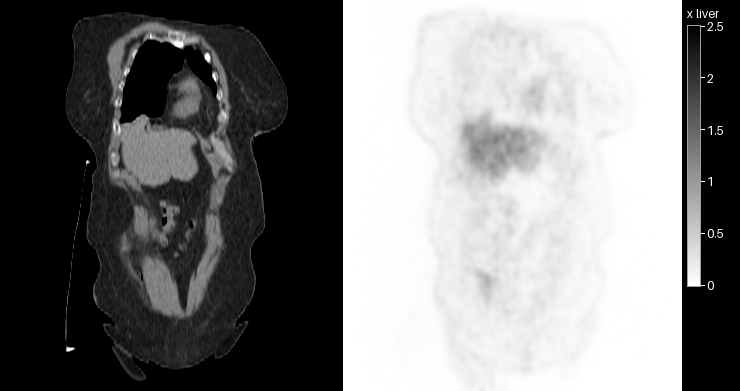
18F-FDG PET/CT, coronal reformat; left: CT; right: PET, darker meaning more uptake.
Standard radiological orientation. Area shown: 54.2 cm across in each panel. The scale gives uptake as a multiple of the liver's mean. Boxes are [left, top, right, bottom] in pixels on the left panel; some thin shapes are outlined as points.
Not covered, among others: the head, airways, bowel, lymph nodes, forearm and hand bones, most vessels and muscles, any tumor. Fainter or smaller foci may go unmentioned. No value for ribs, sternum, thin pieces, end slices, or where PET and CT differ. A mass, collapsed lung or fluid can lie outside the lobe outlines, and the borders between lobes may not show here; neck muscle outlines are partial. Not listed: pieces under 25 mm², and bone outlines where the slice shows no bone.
The plane lies in the front part of the trunk.
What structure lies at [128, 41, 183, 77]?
Right upper lobe, mean uptake 0.2 times the liver's.
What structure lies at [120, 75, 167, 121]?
Right middle lobe, mean uptake 0.2 times the liver's.
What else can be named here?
Sternum: [168, 31, 185, 46]
Right ventricle: [174, 78, 201, 115]; mean uptake 0.5 times the liver's
Right ribs: [133, 50, 135, 58] and [124, 69, 128, 74] and [119, 81, 123, 90] and [116, 94, 121, 105] and [113, 119, 119, 134]
Liver: [120, 113, 199, 187]; mean uptake on this slice 0.9 times the whole liver's mean
Left ribs: [206, 56, 209, 58] and [213, 72, 216, 80] and [217, 88, 221, 99]
Left upper lobe: outline 185,47 200,53 207,65 210,66 211,77 216,84 216,93 200,74 196,74 193,71 185,55